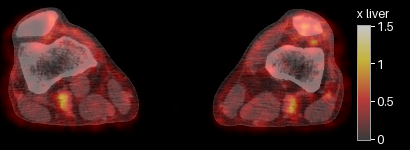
FDG PET/CT, axial view; fused image.
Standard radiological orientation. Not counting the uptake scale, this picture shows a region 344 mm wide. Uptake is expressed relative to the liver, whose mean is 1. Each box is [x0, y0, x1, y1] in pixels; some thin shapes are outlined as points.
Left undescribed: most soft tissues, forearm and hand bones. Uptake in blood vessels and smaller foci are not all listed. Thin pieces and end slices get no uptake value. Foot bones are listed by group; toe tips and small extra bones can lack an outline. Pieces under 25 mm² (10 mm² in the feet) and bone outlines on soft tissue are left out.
At or near the knees.
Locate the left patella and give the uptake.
At [292, 15, 322, 35]; mean uptake 0.6 times the liver's.
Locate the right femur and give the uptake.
At [18, 36, 95, 93]; mean uptake 0.1 times the liver's.
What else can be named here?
Left femur: [265, 45, 324, 92]; mean uptake 0.1 times the liver's
Right patella: [17, 11, 57, 36]; mean uptake 0.2 times the liver's